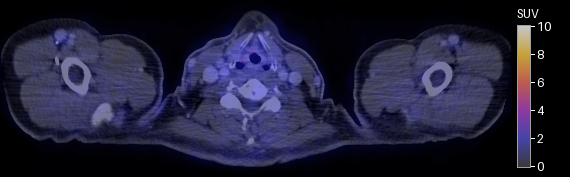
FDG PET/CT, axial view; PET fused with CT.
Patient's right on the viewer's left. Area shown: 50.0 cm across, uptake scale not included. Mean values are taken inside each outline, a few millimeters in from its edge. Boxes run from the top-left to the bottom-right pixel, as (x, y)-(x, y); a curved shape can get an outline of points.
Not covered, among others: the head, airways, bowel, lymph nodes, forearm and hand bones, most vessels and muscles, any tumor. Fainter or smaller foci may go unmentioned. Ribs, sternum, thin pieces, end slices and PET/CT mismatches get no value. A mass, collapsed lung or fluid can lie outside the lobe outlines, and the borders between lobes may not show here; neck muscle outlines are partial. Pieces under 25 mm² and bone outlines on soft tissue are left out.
Middle of the neck.
[{"structure": "left paraspinal muscles (part)", "location": "(260, 116)-(282, 137)", "uptake": "mean SUV 1.1"}, {"structure": "right paraspinal muscles (part)", "location": "(214, 118)-(237, 134)", "uptake": "mean SUV 1.0"}, {"structure": "left humerus", "location": "(422, 62)-(451, 96)", "uptake": "mean SUV 0.9"}, {"structure": "right humerus", "location": "(60, 57)-(90, 95)", "uptake": "mean SUV 0.8"}, {"structure": "right scapula", "location": "(93, 104)-(112, 124)"}, {"structure": "cervical vertebrae (parts of two levels)", "location": "(238, 79)-(267, 98) and (228, 82)-(236, 89) and (221, 94)-(240, 107) and (263, 98)-(279, 106) and (224, 104)-(236, 107) and (264, 105)-(279, 110) and (243, 118)-(247, 129)", "uptake": "mean SUV 1.6"}]